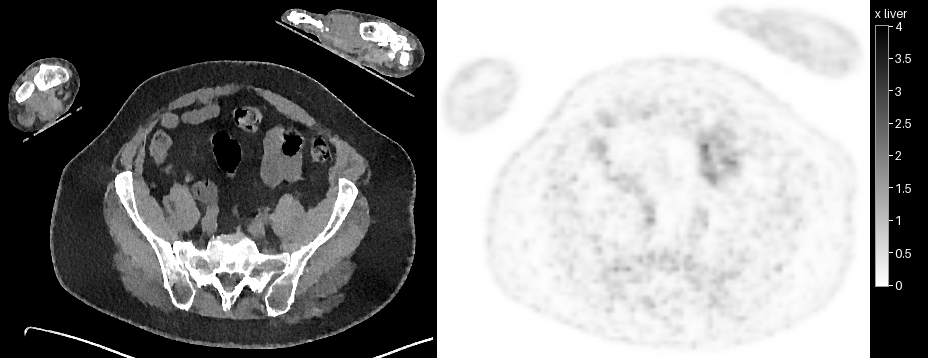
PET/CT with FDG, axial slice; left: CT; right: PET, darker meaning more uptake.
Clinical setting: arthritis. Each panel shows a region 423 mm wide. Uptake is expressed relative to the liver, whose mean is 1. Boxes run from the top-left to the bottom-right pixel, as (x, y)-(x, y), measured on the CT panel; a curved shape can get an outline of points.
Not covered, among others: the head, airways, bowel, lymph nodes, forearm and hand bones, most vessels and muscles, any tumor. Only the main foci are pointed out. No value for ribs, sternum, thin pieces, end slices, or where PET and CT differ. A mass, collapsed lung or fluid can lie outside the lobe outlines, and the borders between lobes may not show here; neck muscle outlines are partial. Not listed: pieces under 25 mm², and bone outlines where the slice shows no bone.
Pelvis.
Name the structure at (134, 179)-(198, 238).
Right iliopsoas, mean uptake 0.2 times the liver's.
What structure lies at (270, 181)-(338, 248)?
Left iliopsoas, mean uptake 0.2 times the liver's.
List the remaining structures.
Left iliac vein: (248, 222)-(264, 237)
Left gluteus medius: outline (360, 202) (364, 202) (367, 212) (363, 237) (353, 251) (316, 285) (303, 289) (300, 281) (311, 259) (347, 226); mean uptake 0.2 times the liver's
Right ilium: outline (126, 169) (131, 169) (134, 202) (139, 214) (157, 237) (170, 243) (177, 266) (187, 275) (194, 290) (193, 302) (187, 309) (177, 308) (172, 303) (154, 247) (135, 225) (115, 190) (115, 177); mean uptake 0.5 times the liver's
Left ilium: outline (338, 178) (356, 184) (354, 202) (339, 228) (306, 260) (290, 308) (271, 316) (266, 309) (266, 295) (272, 284) (286, 273) (292, 254) (313, 241) (331, 219) (337, 205); mean uptake 0.5 times the liver's
Left gluteus maximus: (296, 270)-(347, 317); mean uptake 0.2 times the liver's
Right iliac vein: (202, 215)-(216, 234)
Right gluteus maximus: outline (116, 253) (164, 293) (165, 305) (162, 308) (131, 288) (114, 263); mean uptake 0.3 times the liver's
Left iliac artery: (256, 213)-(267, 221)
Sacrum: (172, 238)-(290, 308); mean uptake 0.5 times the liver's
Right iliac artery: (207, 204)-(218, 215)
Right deep back muscles: (196, 289)-(219, 314); mean uptake 0.6 times the liver's
Left deep back muscles: (234, 295)-(261, 317); mean uptake 0.3 times the liver's
Right gluteus medius: outline (106, 196) (118, 202) (125, 221) (155, 256) (158, 277) (150, 277) (134, 265) (114, 240) (103, 209); mean uptake 0.3 times the liver's